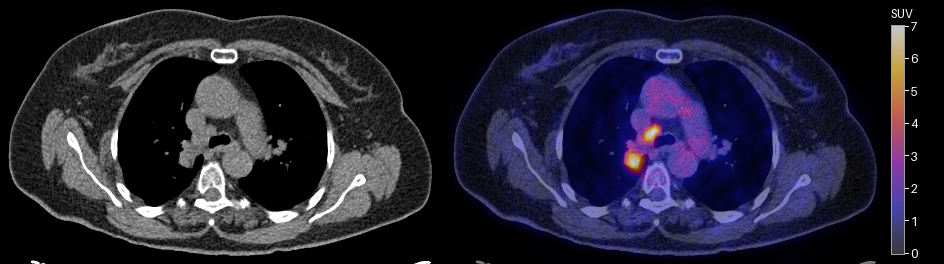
[18F]FDG PET/CT, axial view; CT on the left, PET fused with CT on the right.
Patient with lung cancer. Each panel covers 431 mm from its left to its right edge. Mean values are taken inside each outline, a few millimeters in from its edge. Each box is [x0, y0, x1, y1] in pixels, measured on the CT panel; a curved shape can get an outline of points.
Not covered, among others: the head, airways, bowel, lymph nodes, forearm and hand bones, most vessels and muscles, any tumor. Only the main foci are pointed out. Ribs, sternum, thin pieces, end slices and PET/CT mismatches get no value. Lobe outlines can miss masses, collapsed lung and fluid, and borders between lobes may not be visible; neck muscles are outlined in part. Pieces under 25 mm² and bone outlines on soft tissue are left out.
Thoracic level.
On this slice:
- Left lower lobe: outline 247,176 267,193 292,206 269,209 253,200 239,186 239,181
- Left upper lobe: [243, 61, 326, 204]; SUVmean 0.6
- Right upper lobe: [118, 58, 215, 204]; SUVmean 0.7
- Aorta: [198, 75, 237, 118] and [223, 148, 252, 177]; SUVmean 2.2
- Pulmonary artery: [238, 104, 265, 155]
- Left deep back muscles: [218, 208, 254, 229]; SUVmean 0.8
- Right deep back muscles: [173, 208, 206, 227]; SUVmean 1.1
- Left scapula: outline 358,174 364,177 363,183 349,189 340,203 332,210 310,221 316,214 333,206
- Right scapula: outline 70,133 77,141 86,167 112,193 121,206 114,202 111,196 84,168 78,152 68,142 67,137
- Sternum: [211, 49, 236, 63]
- Vertebra: [195, 164, 243, 211]; SUVmean 1.8
- Right ribs: [112, 131, 117, 158] and [118, 184, 131, 201] and [138, 207, 162, 217]
- Left ribs: [327, 131, 332, 167] and [307, 188, 323, 209] and [241, 198, 249, 206] and [267, 212, 295, 221]
Focal uptake in the chest, near the midline, at [198, 125, 214, 141]: peak above SUV 7, the top of the scale. Focal uptake in the chest, right of the midline, next to the right upper lobe, at [181, 152, 198, 170]: peak above SUV 7, the top of the scale.